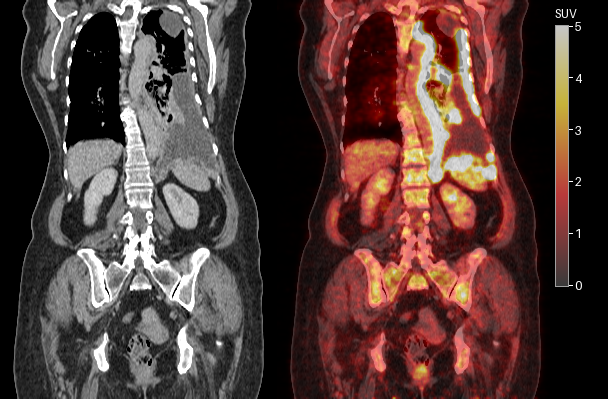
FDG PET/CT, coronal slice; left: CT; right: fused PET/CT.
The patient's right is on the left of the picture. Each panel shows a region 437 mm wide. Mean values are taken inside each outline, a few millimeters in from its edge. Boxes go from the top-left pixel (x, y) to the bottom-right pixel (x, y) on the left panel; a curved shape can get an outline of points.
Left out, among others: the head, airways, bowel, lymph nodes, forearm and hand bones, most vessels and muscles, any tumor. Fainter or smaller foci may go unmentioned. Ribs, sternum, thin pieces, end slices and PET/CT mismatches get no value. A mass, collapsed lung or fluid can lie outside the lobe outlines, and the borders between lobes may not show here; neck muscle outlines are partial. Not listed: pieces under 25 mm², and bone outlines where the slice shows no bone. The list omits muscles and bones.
The plane lies in the back part of the trunk.
| Structure | Location | Uptake |
|---|---|---|
| right adrenal | (113, 159) to (118, 164) | - |
| left kidney | (162, 182) to (198, 228) | mean SUV 2.8 |
| right kidney | (83, 167) to (117, 224) | mean SUV 2.6 |
| liver | (67, 140) to (121, 190) | mean SUV 2.2 |
| lower lobe of the left lung | outline (153, 79) (154, 81) (155, 79) (156, 81) (164, 82) (162, 85) (158, 85) (154, 90) (160, 99) (161, 96) (164, 97) (165, 94) (167, 94) (167, 98) (164, 101) (165, 104) (162, 106) (160, 101) (157, 100) (155, 92) (154, 91) (152, 93) (153, 90) (151, 89) (150, 81) | - |
| lower lobe of the right lung | (65, 64) to (123, 147) | mean SUV 0.8 |
| upper lobe of the left lung | outline (151, 11) (161, 11) (157, 17) (160, 29) (168, 36) (176, 37) (179, 49) (178, 72) (164, 61) (161, 61) (161, 57) (158, 57) (165, 57) (163, 53) (165, 45) (159, 42) (155, 32) (153, 32) (153, 35) (146, 25) (144, 19) | mean SUV 1.1 |
| upper lobe of the right lung | (69, 13) to (118, 78) | mean SUV 0.6 |
| spleen | (171, 159) to (209, 190) | mean SUV 2.8 outside the foci |
| aorta | outline (142, 37) (151, 37) (153, 39) (153, 48) (148, 56) (148, 76) (141, 84) (139, 104) (146, 111) (142, 120) (143, 132) (147, 139) (159, 144) (159, 151) (154, 158) (150, 158) (147, 154) (146, 142) (138, 121) (138, 114) (128, 91) (129, 73) (134, 61) (134, 45) | mean SUV 2.0 |
On PET there is increased uptake at (171, 191) to (179, 199), in or next to the left kidney (peak above the display maximum of SUV 5).
An area of increased uptake lies in the chest, left of the midline, next to the aorta and the upper lobe of the left lung, covering (135, 21) to (184, 181); peak above the display maximum of SUV 5. An area of increased uptake lies at the edge of the spleen, covering (167, 155) to (218, 179); peak above the display maximum of SUV 5. An area of increased uptake lies in the chest, left of the midline, next to the upper lobe of the left lung, covering (177, 28) to (203, 117); peak above the display maximum of SUV 5. Focal uptake over the spleen, at (199, 176) to (201, 179): SUV up to 4.4 here. A focus of increased uptake lies over the spleen, at (193, 182) to (196, 184); SUV up to 4.3 here. Focal uptake over the spleen, at (188, 174) to (190, 177): SUV up to 4.2 here.
There is also increased uptake at (209, 154) to (217, 160) (peak above the display maximum of SUV 5).